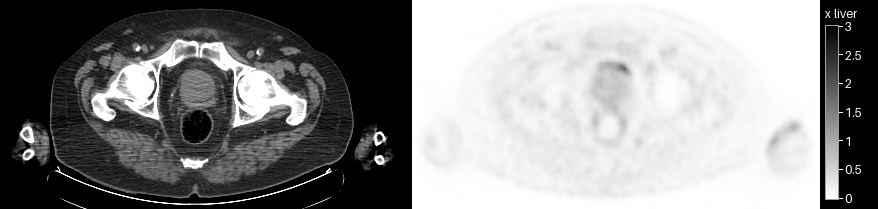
PET/CT with FDG, transverse slice; CT on the left, PET in inverted gray scale on the right.
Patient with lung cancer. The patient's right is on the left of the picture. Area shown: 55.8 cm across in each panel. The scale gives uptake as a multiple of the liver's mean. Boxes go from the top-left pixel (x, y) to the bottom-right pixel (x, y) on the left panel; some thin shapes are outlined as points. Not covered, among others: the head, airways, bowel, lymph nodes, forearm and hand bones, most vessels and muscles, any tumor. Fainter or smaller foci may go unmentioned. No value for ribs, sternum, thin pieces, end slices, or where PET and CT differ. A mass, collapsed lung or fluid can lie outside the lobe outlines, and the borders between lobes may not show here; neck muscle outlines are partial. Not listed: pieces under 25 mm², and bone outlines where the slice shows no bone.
The slice passes through the pelvis.
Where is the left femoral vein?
At (247, 51) to (254, 58).
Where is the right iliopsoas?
At (111, 54) to (127, 67).
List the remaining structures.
Left ilium, acetabulum and pubic bone: outline (206, 43) (221, 43) (232, 59) (254, 69) (244, 79) (241, 92) (245, 100) (251, 104) (269, 103) (268, 110) (259, 119) (233, 126) (236, 116) (234, 75) (230, 70) (225, 70) (209, 58) (200, 55) (201, 46); mean uptake 0.2 times the liver's
Coccyx or lowest sacrum: (183, 159) to (206, 168)
Right ilium, acetabulum and pubic bone: outline (176, 40) (195, 42) (198, 46) (197, 53) (164, 67) (159, 74) (156, 95) (158, 119) (134, 111) (128, 105) (128, 101) (142, 98) (147, 93) (154, 76) (154, 73) (141, 63) (164, 54); mean uptake 0.3 times the liver's
Right gluteus medius: (82, 93) to (93, 112)
Right femoral vein: (141, 45) to (147, 53)
Left gluteus maximus: (207, 126) to (309, 182); mean uptake 0.2 times the liver's
Left iliopsoas: (262, 61) to (285, 81); mean uptake 0.2 times the liver's
Left femur: (238, 70) to (305, 124); mean uptake 0.1 times the liver's
Right gluteus maximus: (93, 123) to (177, 181); mean uptake 0.2 times the liver's
Left femoral artery: (256, 48) to (263, 55)
Right femoral artery: (133, 44) to (139, 50)
Right femur: (92, 64) to (153, 119); mean uptake 0.1 times the liver's